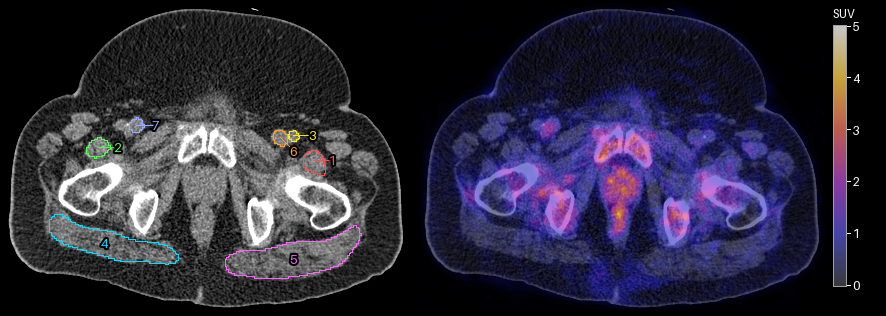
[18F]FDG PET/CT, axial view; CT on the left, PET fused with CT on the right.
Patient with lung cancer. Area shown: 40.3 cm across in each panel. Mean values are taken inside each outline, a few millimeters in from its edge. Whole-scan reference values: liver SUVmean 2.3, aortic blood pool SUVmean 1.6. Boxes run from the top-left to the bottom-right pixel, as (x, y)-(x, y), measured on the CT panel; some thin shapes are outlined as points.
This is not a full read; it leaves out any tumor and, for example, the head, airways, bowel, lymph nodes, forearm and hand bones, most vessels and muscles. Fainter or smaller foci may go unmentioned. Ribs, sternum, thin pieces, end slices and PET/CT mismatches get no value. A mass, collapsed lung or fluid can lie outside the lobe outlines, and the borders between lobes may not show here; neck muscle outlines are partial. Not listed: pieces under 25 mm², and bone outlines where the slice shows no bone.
Pelvis.
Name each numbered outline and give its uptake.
1: left iliopsoas muscle, mean SUV 1.0
2: right iliopsoas muscle, mean SUV 0.6
3: left femoral artery
4: right gluteus maximus, mean SUV 0.5
5: left gluteus maximus, mean SUV 0.5
6: left femoral vein
7: right femoral vein
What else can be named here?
Right femoral artery: (116, 120)-(127, 130)
Left ischium: (248, 197)-(273, 244); mean SUV 1.9
Left pubis: (208, 128)-(235, 167); mean SUV 2.3
Right ischium: (129, 190)-(158, 235); mean SUV 2.0
Right pubis: (177, 127)-(205, 163); mean SUV 2.3
Left femur: (284, 172)-(350, 229); mean SUV 1.1
Right femur: (58, 162)-(122, 215); mean SUV 1.0